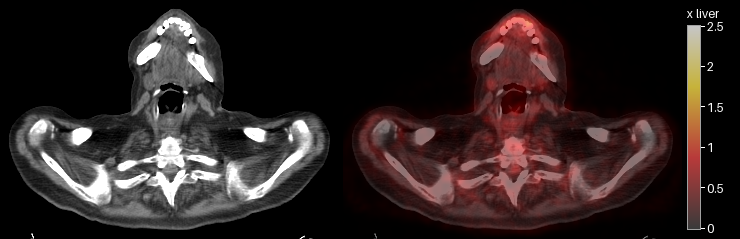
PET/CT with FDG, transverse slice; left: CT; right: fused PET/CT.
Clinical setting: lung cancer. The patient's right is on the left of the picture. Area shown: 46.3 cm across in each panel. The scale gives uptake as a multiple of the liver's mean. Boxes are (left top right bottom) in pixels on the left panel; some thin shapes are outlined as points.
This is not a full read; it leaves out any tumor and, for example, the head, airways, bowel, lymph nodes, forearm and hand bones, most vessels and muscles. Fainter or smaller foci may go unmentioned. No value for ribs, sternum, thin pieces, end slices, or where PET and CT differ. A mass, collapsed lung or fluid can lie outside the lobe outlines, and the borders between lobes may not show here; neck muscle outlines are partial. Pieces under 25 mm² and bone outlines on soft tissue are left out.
Level of the thoracic inlet.
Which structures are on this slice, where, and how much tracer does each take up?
Outlined structures:
Left deep back muscles: (176 184 198 209); mean uptake 0.3 times the liver's
Right deep back muscles: (143 187 166 212); mean uptake 0.3 times the liver's
Left clavicle: (246 129 268 141)
Right clavicle: (67 129 89 144)
Left scapula: outline 297,121 302,121 311,134 309,149 283,170 262,195 249,197 246,192 269,179 298,148 299,144 296,140 291,142 289,140 290,129 and (228 173 243 189); mean uptake 0.2 times the liver's
Right scapula: outline 42,151 51,157 73,181 84,187 90,187 95,182 93,178 99,173 109,184 108,192 99,196 95,201 84,198 46,162 41,154 and (29 119 53 144); mean uptake 0.3 times the liver's
Vertebrae (parts of four levels): (165 137 174 141) and (158 140 182 156) and (158 156 184 167) and outline 181,171 192,175 196,180 181,183 178,186 173,195 173,205 169,203 159,185 146,184 146,181 157,173 171,183; mean uptake 0.7 times the liver's
Right ribs: outline 156,155 157,159 153,162 136,163 122,170 118,168 118,166 124,162 148,159 and (116 173 149 187)
Left ribs: (184 154 216 165) and (191 170 219 179)